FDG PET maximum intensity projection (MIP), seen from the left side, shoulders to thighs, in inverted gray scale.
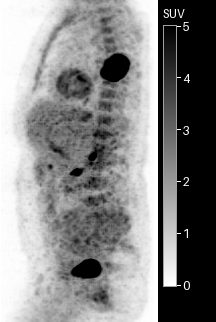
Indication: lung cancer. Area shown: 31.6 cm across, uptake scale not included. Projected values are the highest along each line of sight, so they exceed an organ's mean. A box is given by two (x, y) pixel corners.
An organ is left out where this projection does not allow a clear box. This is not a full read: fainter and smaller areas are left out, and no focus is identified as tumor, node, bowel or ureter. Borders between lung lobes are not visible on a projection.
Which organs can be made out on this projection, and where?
| Structure | Location | Uptake |
|---|---|---|
| heart | (45, 57)-(98, 108) | peak above SUV 5, the top of the scale |
| urinary bladder | (60, 257)-(102, 282) | peak above SUV 5, the top of the scale |
| kidney region | (60, 123)-(121, 198) | peak above SUV 5, the top of the scale |
An area of increased uptake lies at the level of the chest, covering (98, 52)-(130, 81); peak above SUV 5, the top of the scale.
Further areas of uptake project over the abdomen or pelvis at (94, 212)-(99, 219); peak SUV 4.4 in this picture.